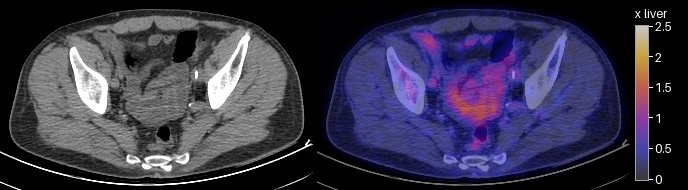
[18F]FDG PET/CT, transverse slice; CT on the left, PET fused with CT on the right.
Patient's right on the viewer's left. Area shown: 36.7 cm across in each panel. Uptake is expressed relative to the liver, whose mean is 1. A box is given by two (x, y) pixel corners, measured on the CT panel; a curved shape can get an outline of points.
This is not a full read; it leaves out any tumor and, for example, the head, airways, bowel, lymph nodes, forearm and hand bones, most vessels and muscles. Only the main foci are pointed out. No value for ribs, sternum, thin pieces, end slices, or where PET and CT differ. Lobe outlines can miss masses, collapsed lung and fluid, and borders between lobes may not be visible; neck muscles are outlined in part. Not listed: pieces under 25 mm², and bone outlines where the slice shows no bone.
Pelvic level.
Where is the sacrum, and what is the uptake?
At (142, 154)-(188, 170) and (127, 155)-(140, 163); about 0.3 x liver.
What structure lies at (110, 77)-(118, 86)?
Right external iliac artery.
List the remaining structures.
Right iliac bone: (69, 47)-(107, 113); about 0.6 x liver
Left gluteus maximus: (192, 109)-(270, 164); about 0.3 x liver
Left iliopsoas muscle: (203, 30)-(242, 76); about 0.3 x liver
Left gluteus medius: (225, 46)-(282, 117); about 0.3 x liver
Right gluteus medius: (29, 54)-(64, 113); about 0.3 x liver
Right iliopsoas muscle: (69, 38)-(109, 78); about 0.3 x liver
Right external iliac vein: (115, 72)-(121, 81)
Left external iliac vein: (191, 73)-(195, 79)
Right gluteus minimus: (55, 49)-(83, 106); about 0.3 x liver
Left iliac bone: outline (246, 32) (249, 38) (239, 77) (223, 102) (213, 108) (208, 95) (209, 81) (228, 63); about 0.3 x liver
Left external iliac artery: (194, 70)-(201, 80)
Left gluteus minimus: outline (253, 42) (261, 46) (255, 74) (241, 94) (233, 99) (232, 94) (245, 68) (248, 47); about 0.2 x liver
Right gluteus maximus: (38, 110)-(123, 165); about 0.3 x liver